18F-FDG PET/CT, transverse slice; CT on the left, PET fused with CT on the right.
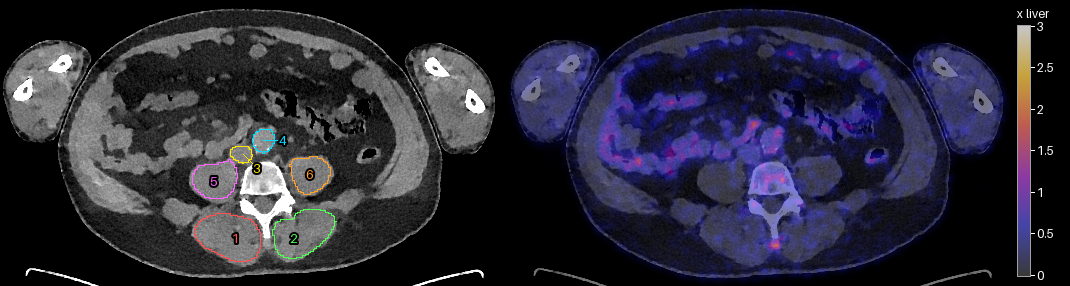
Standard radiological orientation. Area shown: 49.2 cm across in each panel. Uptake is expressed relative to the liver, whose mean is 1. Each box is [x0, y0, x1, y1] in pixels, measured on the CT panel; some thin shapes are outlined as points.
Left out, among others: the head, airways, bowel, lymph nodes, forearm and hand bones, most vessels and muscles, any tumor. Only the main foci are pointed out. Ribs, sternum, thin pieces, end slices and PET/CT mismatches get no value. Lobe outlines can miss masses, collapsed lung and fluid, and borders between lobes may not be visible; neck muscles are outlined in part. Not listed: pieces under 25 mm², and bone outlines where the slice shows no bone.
The slice passes through the abdomen.
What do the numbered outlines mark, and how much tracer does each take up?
1: right deep back muscles, mean uptake 0.3 times the liver's
2: left deep back muscles, mean uptake 0.3 times the liver's
3: inferior vena cava, mean uptake 0.6 times the liver's
4: aorta, mean uptake 0.8 times the liver's
5: right psoas, mean uptake 0.2 times the liver's
6: left psoas, mean uptake 0.2 times the liver's
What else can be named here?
Vertebrae (parts of two levels): [241, 163, 287, 196] and outline 279,200 286,204 289,217 276,214 268,226 269,239 265,239 259,221 251,214 241,213 241,204 248,203 259,214 268,215 and [288, 200, 292, 213]; mean uptake 0.7 times the liver's